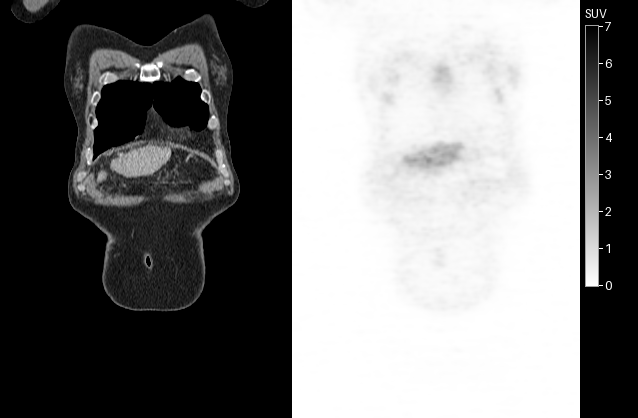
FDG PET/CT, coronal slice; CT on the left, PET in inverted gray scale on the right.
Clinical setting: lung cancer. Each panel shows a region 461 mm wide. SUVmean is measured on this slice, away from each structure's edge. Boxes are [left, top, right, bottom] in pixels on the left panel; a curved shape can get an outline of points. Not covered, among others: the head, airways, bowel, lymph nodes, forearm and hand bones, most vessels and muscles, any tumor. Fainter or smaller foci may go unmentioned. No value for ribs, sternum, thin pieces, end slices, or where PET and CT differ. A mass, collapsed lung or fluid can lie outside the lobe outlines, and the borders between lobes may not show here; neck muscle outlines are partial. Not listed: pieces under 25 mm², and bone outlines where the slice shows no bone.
The plane lies in the front part of the trunk.
| Structure | Location | Uptake |
|---|---|---|
| liver | [110, 146, 170, 177] and [96, 171, 105, 183] | SUVmean 1.8 |
| right middle lobe | [93, 105, 147, 156] | SUVmean 0.2 |
| left upper lobe | [153, 77, 208, 130] | SUVmean 0.2 |
| right upper lobe | [97, 81, 150, 106] | SUVmean 0.3 |
| sternum | [140, 64, 158, 80] | - |
| right rib | [92, 92, 100, 104] | - |
| left ribs | [195, 75, 199, 76] and [201, 90, 210, 102] and [212, 116, 217, 121] | - |